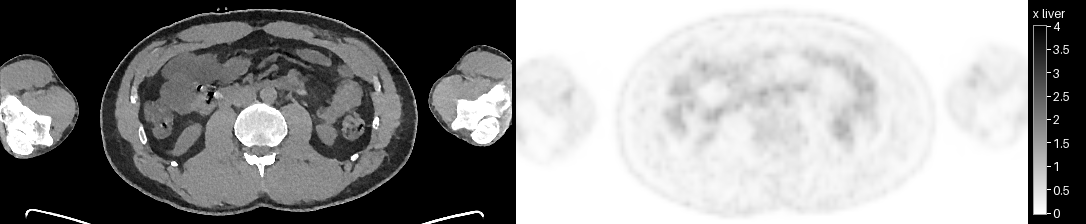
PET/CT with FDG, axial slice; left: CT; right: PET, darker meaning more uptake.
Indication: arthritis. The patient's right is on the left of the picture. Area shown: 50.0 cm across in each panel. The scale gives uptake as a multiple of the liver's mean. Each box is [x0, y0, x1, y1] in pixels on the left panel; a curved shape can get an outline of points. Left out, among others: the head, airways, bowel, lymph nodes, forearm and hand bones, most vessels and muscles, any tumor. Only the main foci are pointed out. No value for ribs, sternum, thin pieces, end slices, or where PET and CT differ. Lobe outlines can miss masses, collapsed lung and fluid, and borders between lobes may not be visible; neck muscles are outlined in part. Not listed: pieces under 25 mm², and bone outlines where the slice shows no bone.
Abdomen.
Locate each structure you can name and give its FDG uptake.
Outlined structures:
Left kidney: [318, 124, 335, 144]
Right kidney: [173, 125, 200, 153]
Aorta: [259, 88, 277, 103]
Inferior vena cava: [233, 91, 255, 106]
Left deep back muscles: [268, 159, 345, 199]; mean uptake 0.2 times the liver's
Right deep back muscles: [177, 163, 257, 202]; mean uptake 0.2 times the liver's
Left psoas: [286, 105, 310, 147]; mean uptake 0.2 times the liver's
Right psoas: [206, 108, 233, 151]; mean uptake 0.2 times the liver's
Left humerus: [453, 85, 511, 130]; mean uptake 0.1 times the liver's
Right humerus: [0, 94, 51, 144]; mean uptake 0.1 times the liver's
Vertebra: [233, 105, 286, 146] and [245, 154, 274, 176]; mean uptake 0.5 times the liver's
Right rib: [138, 126, 145, 142]
Left ribs: [372, 117, 377, 127] and [351, 154, 357, 159]